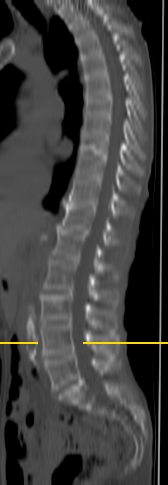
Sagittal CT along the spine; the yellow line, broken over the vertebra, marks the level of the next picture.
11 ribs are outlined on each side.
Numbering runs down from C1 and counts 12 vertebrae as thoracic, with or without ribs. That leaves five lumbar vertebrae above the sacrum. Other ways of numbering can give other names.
The slice is at L4.
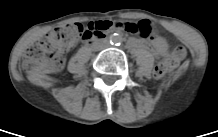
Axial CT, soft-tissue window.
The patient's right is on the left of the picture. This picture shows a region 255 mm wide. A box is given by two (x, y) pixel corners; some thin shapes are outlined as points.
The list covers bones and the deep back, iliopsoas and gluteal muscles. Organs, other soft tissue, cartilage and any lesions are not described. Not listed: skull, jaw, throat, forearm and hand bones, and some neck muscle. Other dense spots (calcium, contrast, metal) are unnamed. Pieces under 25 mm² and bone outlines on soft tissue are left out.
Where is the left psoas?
At (133, 49)-(152, 77).
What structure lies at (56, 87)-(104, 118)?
Right deep back muscles.
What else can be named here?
Right psoas: (68, 46)-(91, 75)
Left deep back muscles: (114, 91)-(154, 121)
L4 vertebra: (93, 48)-(135, 113)